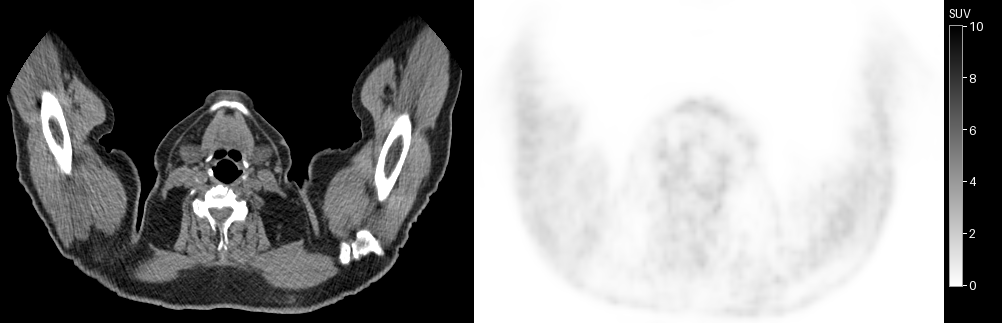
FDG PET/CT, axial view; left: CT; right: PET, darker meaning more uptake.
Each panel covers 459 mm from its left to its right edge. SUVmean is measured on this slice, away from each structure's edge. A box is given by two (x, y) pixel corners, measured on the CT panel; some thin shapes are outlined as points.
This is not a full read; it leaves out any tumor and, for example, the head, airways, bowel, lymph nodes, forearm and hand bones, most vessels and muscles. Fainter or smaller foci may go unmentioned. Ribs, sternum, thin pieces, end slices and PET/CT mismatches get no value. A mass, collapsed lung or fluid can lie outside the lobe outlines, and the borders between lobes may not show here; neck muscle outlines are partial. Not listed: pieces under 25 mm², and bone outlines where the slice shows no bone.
The slice passes through the middle of the neck.
The left clavicle is at (339, 244)-(350, 262). Left humerus (374, 114)-(410, 201): mean SUV 1.0. Right humerus, (41, 90)-(71, 173), mean SUV 1.6. The left scapula is at (352, 231)-(380, 256), mean SUV 1.3. Cervical vertebrae (parts of two levels) (211, 185)-(226, 193) and outline (207, 191) (214, 200) (222, 200) (231, 191) (236, 196) (235, 202) (245, 202) (245, 216) (229, 222) (225, 241) (224, 223) (234, 208) (231, 205) (209, 205) (206, 208) (213, 219) (214, 230) (209, 219) (197, 215) (192, 207) (194, 200) (204, 202): mean SUV 1.3.